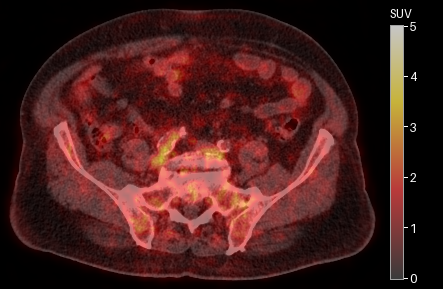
PET/CT with FDG, axial slice; fused image.
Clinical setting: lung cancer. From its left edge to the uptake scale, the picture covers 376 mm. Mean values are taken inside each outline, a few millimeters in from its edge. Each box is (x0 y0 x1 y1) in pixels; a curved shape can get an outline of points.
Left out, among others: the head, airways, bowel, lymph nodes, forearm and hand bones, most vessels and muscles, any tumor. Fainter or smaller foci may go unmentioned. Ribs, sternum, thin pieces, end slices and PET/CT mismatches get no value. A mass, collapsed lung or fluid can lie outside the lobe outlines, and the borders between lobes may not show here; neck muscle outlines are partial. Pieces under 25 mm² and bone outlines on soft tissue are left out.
Pelvic level.
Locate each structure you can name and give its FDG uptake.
Structures:
Left iliac artery: (218 140 232 151)
Right iliac artery: (158 127 184 154); mean SUV 2.4
Left iliac vein: (196 140 220 154)
Right iliac vein: (150 152 166 168)
Left paraspinal muscles: (195 223 223 254); mean SUV 0.9
Right paraspinal muscles: (156 223 184 251); mean SUV 1.2
Left gluteus maximus: (253 227 300 251); mean SUV 0.7
Right gluteus maximus: (79 221 127 248); mean SUV 0.6
Left gluteus medius: outline 332,152 337,157 337,174 331,202 318,213 262,230 259,226 262,218 279,201 311,180; mean SUV 0.9
Right gluteus medius: (45 151 124 225); mean SUV 0.8
Left iliopsoas muscle: (239 135 314 190); mean SUV 1.0
Right iliacus muscle: outline 78,141 88,161 109,161 121,167 130,175 129,182 113,185 88,170 79,156; mean SUV 0.8
Right psoas muscle: (122 140 149 170); mean SUV 1.1
Left iliac bone: outline 319,129 326,129 331,134 329,150 306,179 267,207 252,227 243,250 227,254 231,220 256,199 258,189 269,197 301,174; mean SUV 1.6
Right iliac bone: outline 61,121 66,121 78,159 91,175 118,191 129,184 127,194 130,200 152,220 154,234 149,248 142,247 133,239 127,218 113,198 71,165 54,136 53,129; mean SUV 1.7
Sacrum: (128 171 258 231); mean SUV 1.7
Vertebra: (173 152 226 166)